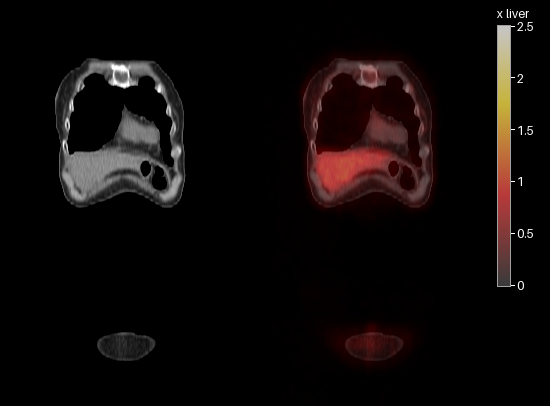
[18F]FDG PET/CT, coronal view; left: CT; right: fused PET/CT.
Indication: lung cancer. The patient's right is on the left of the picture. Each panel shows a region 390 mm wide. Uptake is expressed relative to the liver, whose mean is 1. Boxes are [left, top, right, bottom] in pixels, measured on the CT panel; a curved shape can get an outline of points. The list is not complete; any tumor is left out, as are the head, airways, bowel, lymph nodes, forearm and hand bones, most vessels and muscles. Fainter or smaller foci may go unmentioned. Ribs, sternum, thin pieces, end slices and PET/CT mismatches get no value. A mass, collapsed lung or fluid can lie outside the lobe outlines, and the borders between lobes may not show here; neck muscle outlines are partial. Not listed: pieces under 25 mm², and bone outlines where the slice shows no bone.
The plane lies in the front part of the trunk.
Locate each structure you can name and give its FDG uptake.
Liver [71, 153, 143, 190]: mean uptake on this slice 0.9 times the whole liver's mean. The right middle lobe is at [68, 97, 122, 152], mean uptake 0.1 times the liver's. Left upper lobe outline 144,78 150,78 152,81 154,93 159,94 164,100 165,115 167,119 170,119 168,143 171,165 164,158 163,150 160,146 160,128 155,119 147,118 143,111 134,111 125,102 125,91 129,91 130,87 137,87: mean uptake 0.1 times the liver's. The right upper lobe is at [76, 75, 122, 102]. Stomach at [138, 159, 152, 177]. Myocardium at [147, 128, 159, 143]. Right ventricle: [122, 122, 147, 143]. The sternum is at [112, 66, 129, 86]. Right ribs: [70, 103, 73, 111] and [65, 119, 69, 130] and [63, 141, 67, 152]. The left rib is at [166, 106, 170, 115].